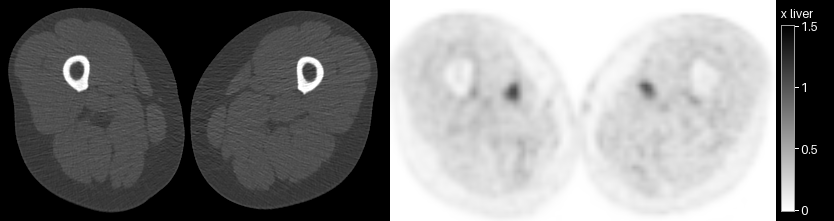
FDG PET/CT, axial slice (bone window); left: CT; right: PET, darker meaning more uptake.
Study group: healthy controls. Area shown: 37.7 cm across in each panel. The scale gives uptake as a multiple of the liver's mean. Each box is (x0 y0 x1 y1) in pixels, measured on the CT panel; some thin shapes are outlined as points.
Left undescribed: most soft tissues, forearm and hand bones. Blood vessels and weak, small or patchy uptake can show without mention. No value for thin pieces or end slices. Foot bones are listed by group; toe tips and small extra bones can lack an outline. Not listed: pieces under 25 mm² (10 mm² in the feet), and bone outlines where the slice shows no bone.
Thighs.
Anatomy and uptake:
- Left femur: (296 55 324 94); mean uptake 0.1 times the liver's
- Right femur: (62 54 90 92); mean uptake 0.2 times the liver's